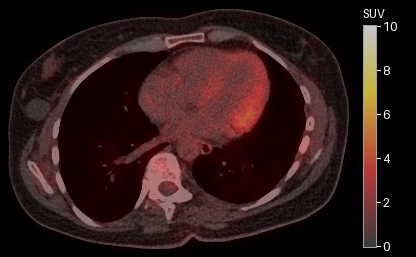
18F-FDG PET/CT, axial slice; PET fused with CT.
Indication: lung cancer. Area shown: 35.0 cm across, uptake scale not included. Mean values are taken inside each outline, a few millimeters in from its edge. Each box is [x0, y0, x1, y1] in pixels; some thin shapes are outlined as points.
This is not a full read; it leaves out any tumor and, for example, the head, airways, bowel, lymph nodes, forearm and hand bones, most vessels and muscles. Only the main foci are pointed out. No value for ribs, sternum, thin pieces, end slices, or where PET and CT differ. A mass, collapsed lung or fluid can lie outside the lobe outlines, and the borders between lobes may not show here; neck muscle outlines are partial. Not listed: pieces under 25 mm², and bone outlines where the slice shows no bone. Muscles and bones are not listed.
The slice passes through the chest.
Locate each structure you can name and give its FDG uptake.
The left lower lobe is at [192, 110, 305, 202], SUVmean 0.8. Right lower lobe [58, 123, 164, 221]: SUVmean 0.7. Right middle lobe [60, 53, 165, 130]: SUVmean 0.5. The left upper lobe is at [257, 51, 304, 125], SUVmean 0.6. Myocardium, outline 242,53 251,53 261,59 267,70 270,89 256,121 237,135 228,136 223,131 244,122 259,101 262,92 259,68 248,59 240,59 225,74 219,89 197,101 197,96 223,63, SUVmean 2.6. The left atrium is at [166, 108, 222, 136], SUVmean 1.6. The right atrium is at [138, 74, 190, 121], SUVmean 1.4. Left ventricle, [198, 60, 261, 130], SUVmean 2.1. The right ventricle is at [168, 48, 237, 98], SUVmean 1.5. The aorta is at [177, 139, 199, 159], SUVmean 1.7.